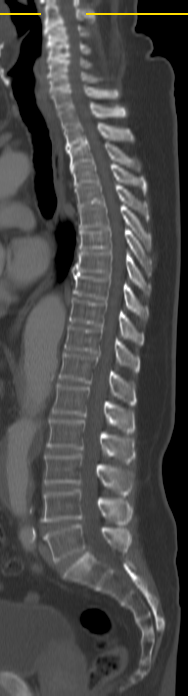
Sagittal CT along the spine; the yellow line, broken over the vertebra, marks the level of the next picture.
The line crosses the C2 vertebral body.
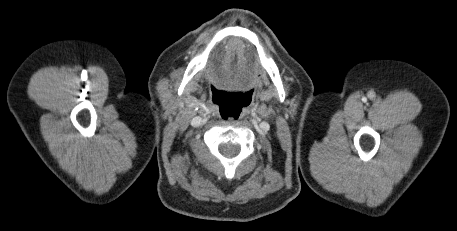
Transverse CT slice, soft-tissue window.
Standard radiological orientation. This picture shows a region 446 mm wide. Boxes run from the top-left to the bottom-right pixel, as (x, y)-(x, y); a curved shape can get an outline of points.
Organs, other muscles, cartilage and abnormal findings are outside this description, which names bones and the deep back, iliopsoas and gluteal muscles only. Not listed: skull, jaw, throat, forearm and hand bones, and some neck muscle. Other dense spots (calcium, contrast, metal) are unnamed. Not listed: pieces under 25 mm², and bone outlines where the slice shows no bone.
Labeled structures:
C2 vertebra: (205, 128)-(253, 177)
Left humerus: (354, 126)-(379, 160)
Right humerus: (71, 94)-(96, 136)